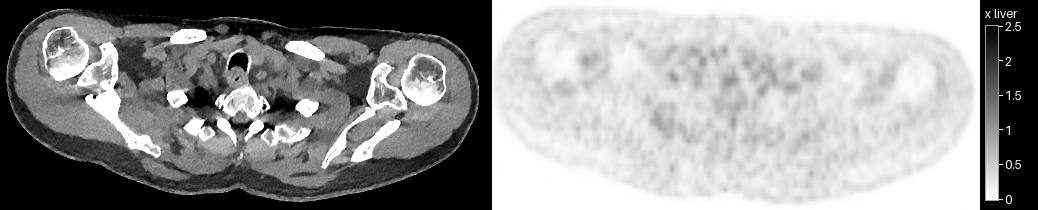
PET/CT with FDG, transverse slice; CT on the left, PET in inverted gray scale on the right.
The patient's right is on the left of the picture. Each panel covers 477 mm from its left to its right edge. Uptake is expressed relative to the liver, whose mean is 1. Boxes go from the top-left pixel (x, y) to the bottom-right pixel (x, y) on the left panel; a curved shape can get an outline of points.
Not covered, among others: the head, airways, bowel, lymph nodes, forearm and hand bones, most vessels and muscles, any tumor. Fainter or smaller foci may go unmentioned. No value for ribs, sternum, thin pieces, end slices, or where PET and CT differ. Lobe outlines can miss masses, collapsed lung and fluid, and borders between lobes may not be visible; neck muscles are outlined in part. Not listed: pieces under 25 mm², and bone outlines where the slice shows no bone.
Lower neck and top of the chest.
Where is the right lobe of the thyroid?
At (222, 40) to (241, 56).
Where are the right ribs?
At (167, 90) to (188, 107) and (216, 95) to (223, 106) and (182, 120) to (203, 134).
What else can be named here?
Upper lobe of the right lung: (192, 87) to (209, 109)
Left paraspinal muscles: (244, 138) to (273, 165); about 0.3 x liver
Right humerus: (41, 27) to (89, 79); about 0.1 x liver
Right paraspinal muscles: (198, 134) to (233, 162); about 0.4 x liver
Left scapula: outline (381, 64) (390, 65) (386, 81) (403, 91) (407, 109) (382, 112) (378, 118) (362, 122) (361, 133) (355, 134) (351, 130) (350, 135) (359, 140) (367, 139) (385, 120) (391, 119) (400, 122) (398, 129) (378, 142) (367, 158) (360, 161) (336, 159) (324, 167) (328, 151) (348, 126) (370, 109) (371, 80); about 0.4 x liver
Left ribs: (260, 97) to (268, 110) and (293, 98) to (317, 115) and (274, 126) to (310, 142)
Left humerus: (401, 54) to (446, 106); about 0.1 x liver
Right clavicle: (170, 28) to (208, 43); about 0.2 x liver
Vertebrae (parts of two levels): (222, 90) to (258, 116) and (216, 119) to (229, 127) and (249, 120) to (277, 145) and (221, 126) to (232, 136) and (199, 126) to (215, 139) and (249, 130) to (257, 135); about 0.6 x liver
Left lobe of the thyroid: (242, 44) to (264, 66); about 0.7 x liver
Left clavicle: (284, 40) to (324, 59); about 0.2 x liver
Right scapula: outline (103, 42) (109, 42) (115, 50) (117, 78) (112, 89) (120, 99) (120, 104) (117, 102) (119, 118) (133, 133) (148, 137) (157, 148) (157, 155) (132, 149) (112, 123) (87, 104) (89, 88) (77, 84) (84, 68) (100, 61) (103, 56) (100, 44); about 0.4 x liver